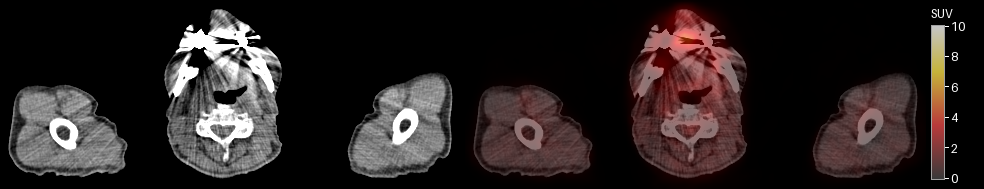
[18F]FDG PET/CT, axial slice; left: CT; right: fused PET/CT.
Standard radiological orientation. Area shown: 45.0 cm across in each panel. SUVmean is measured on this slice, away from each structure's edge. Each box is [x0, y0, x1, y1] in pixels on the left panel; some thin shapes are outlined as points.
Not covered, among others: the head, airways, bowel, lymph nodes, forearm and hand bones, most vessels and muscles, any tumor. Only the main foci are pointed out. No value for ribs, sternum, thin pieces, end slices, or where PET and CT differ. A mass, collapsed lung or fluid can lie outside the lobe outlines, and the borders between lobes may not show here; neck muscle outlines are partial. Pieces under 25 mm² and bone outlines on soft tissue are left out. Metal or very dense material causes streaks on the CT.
Level of the middle cervical spine.
Anatomy and uptake:
- Left humerus: [393, 108, 417, 144]; SUVmean 0.7
- Right humerus: [50, 118, 77, 149]; SUVmean 0.8
- Cervical vertebrae (parts of two levels): [196, 110, 251, 151] and [240, 122, 251, 137]; SUVmean 0.9
Focal uptake at the level of the middle of the neck, over 4 cm in front of the spine, near the midline, at [207, 13, 239, 50]: peak SUV 4.7 in this picture.